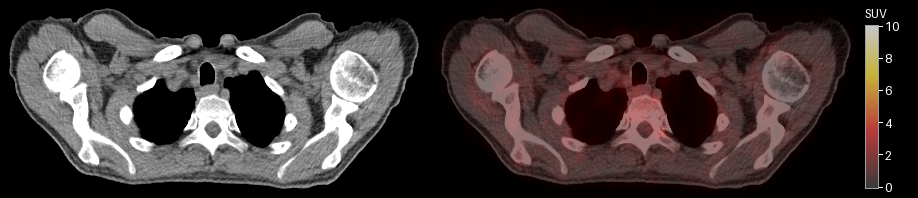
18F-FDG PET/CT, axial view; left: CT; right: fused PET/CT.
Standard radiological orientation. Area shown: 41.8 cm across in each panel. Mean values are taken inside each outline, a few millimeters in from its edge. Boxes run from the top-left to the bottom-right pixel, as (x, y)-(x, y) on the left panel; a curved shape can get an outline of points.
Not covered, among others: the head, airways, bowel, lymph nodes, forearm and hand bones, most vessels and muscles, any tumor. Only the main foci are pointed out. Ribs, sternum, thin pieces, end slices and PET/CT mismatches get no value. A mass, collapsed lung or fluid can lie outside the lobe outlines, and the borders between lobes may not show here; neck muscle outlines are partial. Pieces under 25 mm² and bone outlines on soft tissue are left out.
Lower neck and top of the chest.
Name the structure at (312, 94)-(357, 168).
Left scapula, mean SUV 1.0.
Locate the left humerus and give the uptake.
At (330, 51)-(378, 103); mean SUV 0.6.
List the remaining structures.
Upper lobe of the right lung: (134, 81)-(195, 143); mean SUV 0.7
Right clavicle: (153, 46)-(181, 61)
Right humerus: (43, 50)-(80, 95); mean SUV 0.8
Right scapula: outline (81, 81) (86, 87) (90, 127) (114, 142) (129, 163) (108, 143) (95, 145) (97, 163) (84, 161) (79, 156) (82, 143) (73, 128) (73, 109) (59, 96); mean SUV 1.1
Left paraspinal muscles: (216, 146)-(244, 168); mean SUV 0.8
Right ribs: (137, 78)-(155, 91) and (120, 108)-(132, 123) and (185, 114)-(196, 129) and (130, 138)-(153, 150)
Upper lobe of the left lung: (225, 72)-(283, 145); mean SUV 0.5
Left ribs: (265, 77)-(283, 96) and (285, 115)-(295, 130) and (229, 115)-(238, 130) and (270, 141)-(289, 153)
Left lobe of the thyroid: (206, 55)-(227, 70)
Right lobe of the thyroid: (193, 61)-(198, 67)
Left clavicle: (236, 47)-(264, 62); mean SUV 0.6
Vertebrae (parts of two levels): (196, 95)-(230, 119) and outline (204, 118) (209, 120) (203, 130) (210, 138) (218, 137) (222, 131) (217, 120) (226, 120) (227, 130) (243, 141) (243, 150) (237, 150) (227, 142) (217, 143) (212, 153) (201, 142) (181, 145) (181, 141) (192, 134); mean SUV 1.9
Right paraspinal muscles: (174, 144)-(207, 168); mean SUV 0.8